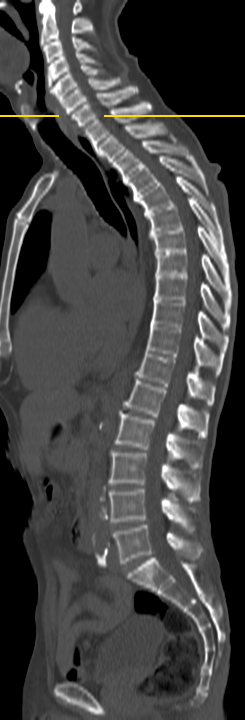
The yellow line on this side view shows where the following axial slice lies.
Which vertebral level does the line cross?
The line crosses the C7 vertebral body.
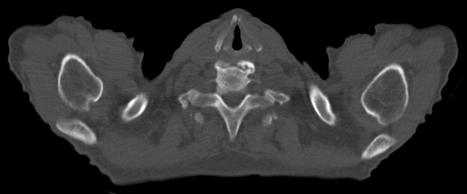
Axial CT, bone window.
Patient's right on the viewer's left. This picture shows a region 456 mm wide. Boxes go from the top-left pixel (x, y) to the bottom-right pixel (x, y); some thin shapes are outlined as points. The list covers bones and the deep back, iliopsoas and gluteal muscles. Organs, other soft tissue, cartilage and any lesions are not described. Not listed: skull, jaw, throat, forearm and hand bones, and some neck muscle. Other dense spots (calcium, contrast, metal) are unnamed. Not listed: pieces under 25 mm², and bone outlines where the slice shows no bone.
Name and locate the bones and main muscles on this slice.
| Structure | Location |
|---|---|
| part of C6 | (238, 60) to (247, 64) |
| C7 | (215, 62) to (254, 90) |
| part of T1 | outline (218, 88) (224, 91) (219, 94) (222, 101) (231, 108) (238, 106) (248, 94) (266, 96) (273, 103) (264, 108) (249, 109) (232, 141) (226, 123) (215, 107) (195, 106) (190, 101) (197, 93) (215, 93) |
| part of T2 | (263, 115) to (271, 125) and (195, 113) to (202, 121) |
| left rib 1 | (265, 90) to (288, 102) |
| right rib 1 | (178, 90) to (197, 106) |
| left clavicle | (309, 83) to (338, 125) |
| right clavicle | (120, 92) to (147, 121) |
| left humerus | (360, 63) to (408, 125) |
| right humerus | (57, 53) to (103, 113) |
| left scapula | (362, 133) to (396, 159) |
| right scapula | (57, 117) to (95, 145) |
| left paraspinal muscles | (240, 117) to (268, 150) |
| right paraspinal muscles | (195, 113) to (223, 147) |